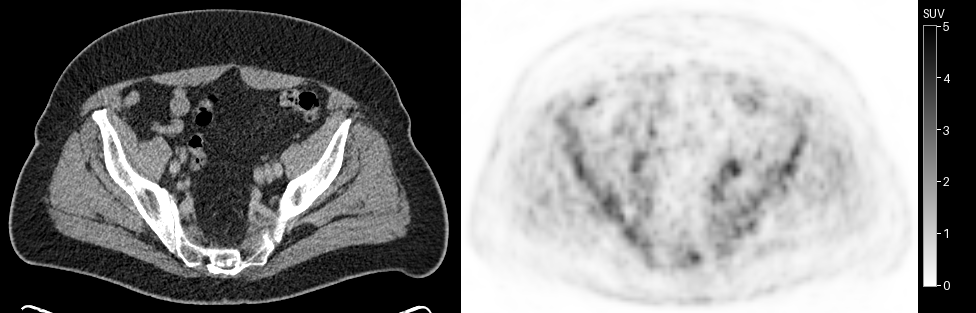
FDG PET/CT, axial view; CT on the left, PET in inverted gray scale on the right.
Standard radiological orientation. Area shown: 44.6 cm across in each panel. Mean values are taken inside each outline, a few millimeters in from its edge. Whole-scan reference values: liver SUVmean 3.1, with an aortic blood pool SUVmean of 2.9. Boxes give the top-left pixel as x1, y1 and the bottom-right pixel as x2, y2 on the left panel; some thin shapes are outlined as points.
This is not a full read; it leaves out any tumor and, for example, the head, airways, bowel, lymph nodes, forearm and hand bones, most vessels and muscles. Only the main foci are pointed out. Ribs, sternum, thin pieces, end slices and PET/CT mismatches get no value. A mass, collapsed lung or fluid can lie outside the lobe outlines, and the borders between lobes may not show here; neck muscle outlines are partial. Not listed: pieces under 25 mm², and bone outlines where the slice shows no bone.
Pelvis.
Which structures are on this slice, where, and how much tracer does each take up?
Left external iliac artery at x1=273 y1=161 x2=282 y2=176. Right external iliac artery: x1=170 y1=160 x2=179 y2=171. Left external iliac vein at x1=264 y1=164 x2=275 y2=179. The left gluteus maximus is at outline 397,212 405,215 405,226 397,236 347,243 313,254 285,270 275,273 267,270 273,257 321,229 353,218 380,217, SUVmean 0.7. The right gluteus maximus is at outline 55,211 114,227 136,240 162,249 179,263 180,270 164,270 122,251 70,236 53,222, SUVmean 0.7. Left gluteus medius x1=309 y1=137 x2=399 y2=223: SUVmean 1.1. Right gluteus medius x1=52 y1=137 x2=140 y2=226: SUVmean 0.9. Left gluteus minimus, outline 353,129 362,129 369,137 360,152 356,173 336,193 320,199 346,162 347,138, SUVmean 1.0. Right gluteus minimus outline 87,126 95,127 103,163 128,195 128,202 110,193 92,170 83,143: SUVmean 0.9. Left iliopsoas outline 337,112 342,115 343,122 319,157 302,174 289,173 281,160 287,147 302,143 329,115: SUVmean 1.2. Right iliopsoas x1=115 y1=120 x2=168 y2=179: SUVmean 1.1. Left ilium, outline 346,120 349,123 339,171 305,210 286,221 280,239 276,240 275,229 287,184 320,160 333,135, SUVmean 2.2. Right ilium, outline 103,109 132,170 157,184 168,198 174,223 174,240 169,245 139,213 135,201 107,168 103,135 93,119 93,114, SUVmean 2.3. The sacrum is at outline 172,201 180,228 189,243 203,249 232,249 239,252 241,261 246,261 260,250 266,234 271,240 272,250 265,263 252,263 235,274 213,273 207,268 210,258 201,253 200,263 190,267 176,251, SUVmean 1.9.